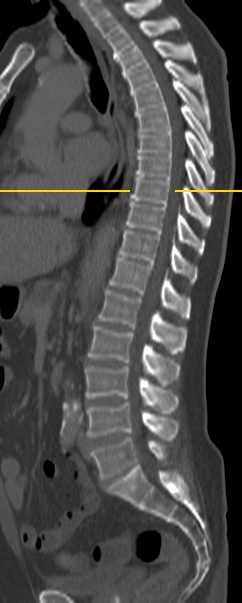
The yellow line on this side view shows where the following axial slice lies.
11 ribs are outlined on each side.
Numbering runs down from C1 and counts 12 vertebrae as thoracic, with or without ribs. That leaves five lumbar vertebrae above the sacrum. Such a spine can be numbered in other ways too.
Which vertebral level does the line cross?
The line crosses the T9 vertebral body.
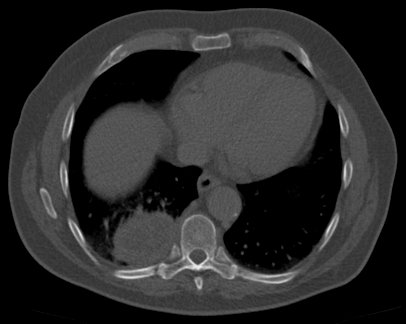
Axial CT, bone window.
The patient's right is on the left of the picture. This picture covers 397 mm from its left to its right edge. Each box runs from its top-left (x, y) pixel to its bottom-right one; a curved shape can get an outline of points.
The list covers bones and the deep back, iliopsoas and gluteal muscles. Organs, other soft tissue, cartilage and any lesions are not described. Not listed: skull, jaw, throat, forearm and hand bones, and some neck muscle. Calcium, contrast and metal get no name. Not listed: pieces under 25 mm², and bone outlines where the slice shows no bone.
| Structure | Location |
|---|---|
| part of T8 | (194, 276) to (200, 289) |
| T9 vertebra | (162, 215) to (233, 278) |
| left 5th rib | (300, 50) to (312, 72) |
| left 6th rib | (337, 105) to (347, 135) |
| left 7th rib | (344, 159) to (352, 187) |
| left 8th rib | (321, 213) to (338, 249) |
| left 9th rib | outline (219, 247) (232, 263) (250, 273) (273, 276) (298, 272) (281, 283) (236, 276) (216, 257) |
| right 5th rib | (97, 46) to (124, 73) |
| right 6th rib | (62, 103) to (73, 138) |
| right 7th rib | (60, 160) to (67, 195) |
| right 8th rib | (68, 217) to (95, 261) |
| right 9th rib | (113, 262) to (166, 278) and (168, 245) to (179, 260) |
| sternum | (191, 33) to (230, 50) |
| right scapula | (40, 188) to (56, 218) |
| left deep back muscles | (204, 274) to (250, 295) |
| right deep back muscles | (145, 273) to (193, 292) |